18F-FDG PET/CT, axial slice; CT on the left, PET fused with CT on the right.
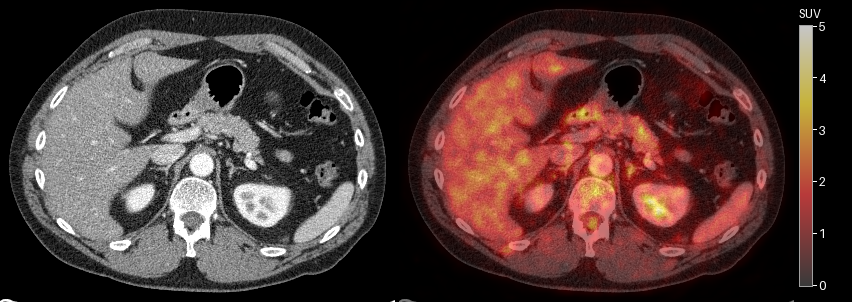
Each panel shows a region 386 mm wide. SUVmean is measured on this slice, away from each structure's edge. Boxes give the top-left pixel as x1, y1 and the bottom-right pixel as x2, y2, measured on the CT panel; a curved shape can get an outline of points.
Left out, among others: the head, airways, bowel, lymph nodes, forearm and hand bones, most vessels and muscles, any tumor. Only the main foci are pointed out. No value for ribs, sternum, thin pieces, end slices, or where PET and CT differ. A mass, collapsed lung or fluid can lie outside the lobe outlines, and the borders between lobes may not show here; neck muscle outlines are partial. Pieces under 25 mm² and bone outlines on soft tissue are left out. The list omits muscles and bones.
Abdominal level.
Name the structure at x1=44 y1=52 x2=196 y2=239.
Liver, SUVmean 2.0.
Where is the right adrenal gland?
At x1=152 y1=165 x2=171 y2=176.
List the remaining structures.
Stomach: x1=183 y1=61 x2=245 y2=117 and x1=263 y1=89 x2=282 y2=107; SUVmean 0.3
Aorta: x1=189 y1=154 x2=212 y2=176; SUVmean 2.3
Inferior vena cava: x1=152 y1=145 x2=185 y2=164; SUVmean 1.7
Portal and splenic vein: x1=160 y1=129 x2=199 y2=142 and x1=246 y1=158 x2=257 y2=170
Left adrenal gland: x1=226 y1=158 x2=243 y2=177
Right kidney: x1=127 y1=185 x2=152 y2=210
Spleen: x1=294 y1=181 x2=353 y2=242 and x1=280 y1=235 x2=288 y2=242; SUVmean 1.8
Pancreas: x1=200 y1=114 x2=265 y2=164; SUVmean 2.1
Left kidney: x1=233 y1=185 x2=289 y2=227; SUVmean 2.6
Increased uptake in or close to the left kidney lies at x1=257 y1=208 x2=262 y2=214; peak SUV 4.5 in this picture.